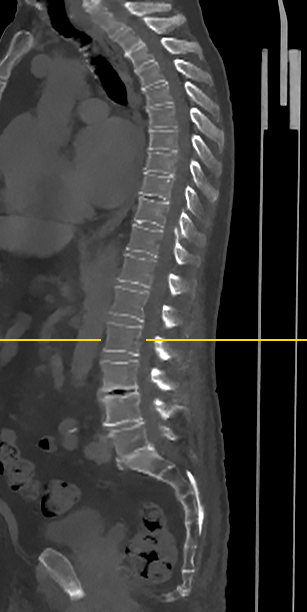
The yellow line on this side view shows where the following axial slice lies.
The slice is at L2.
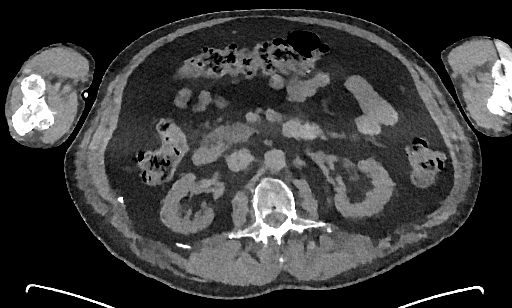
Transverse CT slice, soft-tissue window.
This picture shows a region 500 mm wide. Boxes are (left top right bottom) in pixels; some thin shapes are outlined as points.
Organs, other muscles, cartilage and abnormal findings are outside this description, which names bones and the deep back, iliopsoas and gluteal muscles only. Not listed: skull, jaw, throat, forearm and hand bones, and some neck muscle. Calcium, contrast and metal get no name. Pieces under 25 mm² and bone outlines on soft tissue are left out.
Part of L1 at (263 236 267 242). The L2 vertebra is at outline 264,179 280,180 293,196 294,213 304,220 325,223 330,232 323,226 312,226 300,233 284,229 279,239 273,233 266,233 259,242 250,235 231,238 232,233 254,224 255,188. Right rib 12 at (177 243 190 247). Left paraspinal muscles: (288 231 370 276). Right paraspinal muscles at (189 242 274 282). Left psoas muscle at (297 182 314 213). Right psoas muscle: (234 193 247 224).